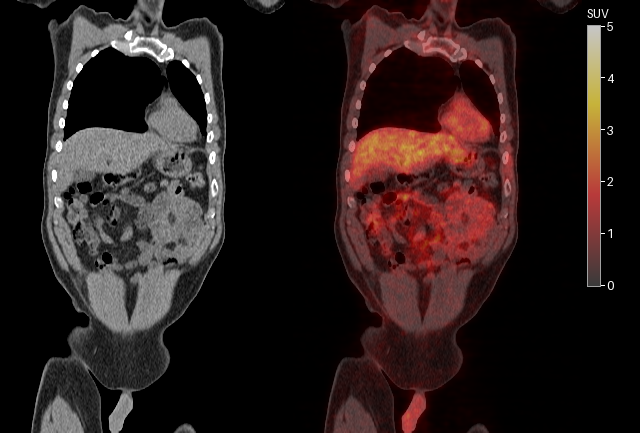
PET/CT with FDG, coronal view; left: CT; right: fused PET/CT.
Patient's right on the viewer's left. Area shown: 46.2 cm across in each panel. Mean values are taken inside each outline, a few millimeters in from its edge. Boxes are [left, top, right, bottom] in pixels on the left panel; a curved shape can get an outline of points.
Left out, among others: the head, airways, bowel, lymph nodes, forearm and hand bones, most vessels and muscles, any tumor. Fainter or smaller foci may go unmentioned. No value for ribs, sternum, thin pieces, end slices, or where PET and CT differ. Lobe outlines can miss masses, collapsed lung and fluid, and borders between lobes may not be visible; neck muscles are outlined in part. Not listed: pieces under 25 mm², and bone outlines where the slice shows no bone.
The plane lies in the front part of the trunk.
Gallbladder [73, 167, 94, 181]: SUVmean 1.0. Liver [57, 127, 176, 192]: SUVmean 2.2. The right lower lobe is at [64, 129, 73, 138]. The right middle lobe is at [64, 96, 150, 132], SUVmean 0.3. Left upper lobe, [167, 62, 206, 134], SUVmean 0.3. Right upper lobe, [70, 49, 160, 100], SUVmean 0.3. Stomach, [155, 148, 191, 177] and [102, 169, 139, 186], SUVmean 1.2. The right ventricle is at [148, 96, 194, 140], SUVmean 1.8. The right clavicle is at [125, 32, 130, 40]. The sternum is at [128, 37, 165, 61]. Right ribs: [111, 41, 115, 48] and [91, 51, 97, 55] and [76, 64, 81, 72] and [67, 81, 71, 89] and [62, 101, 66, 108] and [59, 118, 63, 126] and [56, 141, 61, 149] and [51, 169, 55, 179] and [54, 197, 59, 205]. Left ribs at [170, 51, 173, 57] and [183, 60, 188, 66] and [197, 75, 201, 83] and [205, 94, 208, 102] and [207, 114, 211, 121] and [207, 131, 212, 141] and [210, 152, 214, 162] and [212, 178, 217, 194].